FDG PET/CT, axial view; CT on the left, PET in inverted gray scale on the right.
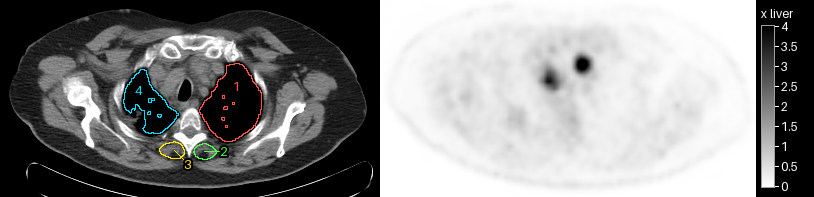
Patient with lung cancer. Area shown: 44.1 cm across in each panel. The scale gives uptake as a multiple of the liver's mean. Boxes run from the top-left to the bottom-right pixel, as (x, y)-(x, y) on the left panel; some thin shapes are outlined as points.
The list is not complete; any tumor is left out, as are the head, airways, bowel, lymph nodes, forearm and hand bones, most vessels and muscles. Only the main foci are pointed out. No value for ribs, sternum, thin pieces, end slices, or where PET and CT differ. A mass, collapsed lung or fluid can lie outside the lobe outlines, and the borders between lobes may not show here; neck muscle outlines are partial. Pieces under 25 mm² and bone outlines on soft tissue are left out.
The slice passes through the thoracic inlet.
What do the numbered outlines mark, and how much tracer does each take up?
1: upper lobe of the left lung, about 0.3 x liver
2: left paraspinal muscles, about 0.3 x liver
3: right paraspinal muscles, about 0.4 x liver
4: upper lobe of the right lung, about 0.4 x liver
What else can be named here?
Left clavicle: (204, 44)-(222, 58)
Right clavicle: (157, 42)-(180, 58); about 0.8 x liver
Right humerus: (62, 74)-(89, 101)
Left scapula: outline (299, 99) (305, 105) (290, 120) (284, 152) (281, 155) (277, 155) (280, 140) (276, 136) (266, 138) (261, 145) (248, 149) (273, 130) (282, 121) (290, 103); about 0.4 x liver
Right scapula: outline (89, 89) (92, 100) (102, 109) (98, 117) (94, 117) (88, 124) (92, 146) (86, 143) (81, 127) (86, 110) (71, 102); about 0.6 x liver
Sternum: (172, 35)-(214, 49)
Vertebra: (180, 110)-(200, 129) and outline (178, 133) (183, 134) (189, 139) (198, 134) (202, 134) (205, 137) (198, 141) (188, 154) (184, 144) (174, 137)
Right ribs: (135, 55)-(152, 70) and (115, 83)-(123, 107) and (119, 122)-(139, 139)
Left ribs: (227, 43)-(238, 61) and (255, 73)-(266, 95) and (247, 122)-(262, 140)
Focal uptake in the chest, near the midline, next to the left clavicle, at (193, 53)-(212, 75): peak above the display maximum of 4 x liver. A focus of increased uptake lies in the chest, right of the midline, at (159, 64)-(183, 91); up to 3.7 x liver.